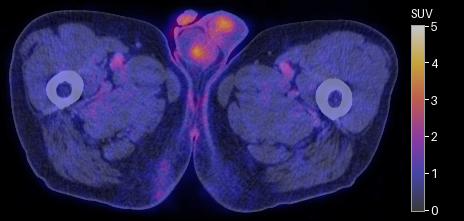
[18F]FDG PET/CT, transverse slice; PET fused with CT.
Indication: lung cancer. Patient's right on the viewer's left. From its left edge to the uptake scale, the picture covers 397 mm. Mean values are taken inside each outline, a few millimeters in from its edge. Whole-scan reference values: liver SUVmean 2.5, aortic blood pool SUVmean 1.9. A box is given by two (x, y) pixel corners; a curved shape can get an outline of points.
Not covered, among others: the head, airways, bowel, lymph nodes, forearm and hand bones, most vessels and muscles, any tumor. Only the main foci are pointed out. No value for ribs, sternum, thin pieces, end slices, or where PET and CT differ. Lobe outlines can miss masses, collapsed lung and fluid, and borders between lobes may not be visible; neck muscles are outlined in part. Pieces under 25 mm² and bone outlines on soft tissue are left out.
Level of the upper thighs, below the pelvic bones.
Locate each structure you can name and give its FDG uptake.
Anatomy and uptake:
- Left gluteus maximus: (276, 138)-(345, 185); SUVmean 0.6
- Right gluteus maximus: (48, 127)-(114, 181); SUVmean 0.6
- Left femur: (316, 78)-(351, 119); SUVmean 0.8
- Right femur: (46, 70)-(83, 108); SUVmean 0.8